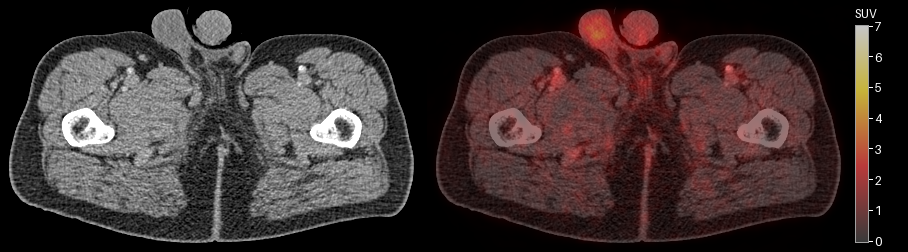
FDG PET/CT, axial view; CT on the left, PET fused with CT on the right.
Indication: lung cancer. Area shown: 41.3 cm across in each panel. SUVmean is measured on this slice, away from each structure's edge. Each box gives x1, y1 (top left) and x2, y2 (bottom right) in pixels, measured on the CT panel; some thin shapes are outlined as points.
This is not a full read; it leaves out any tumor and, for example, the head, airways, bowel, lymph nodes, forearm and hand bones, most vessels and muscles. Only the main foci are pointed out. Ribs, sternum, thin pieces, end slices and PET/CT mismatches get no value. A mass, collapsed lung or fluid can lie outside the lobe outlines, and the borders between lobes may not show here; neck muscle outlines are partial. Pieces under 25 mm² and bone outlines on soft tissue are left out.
Level of the upper thighs, below the pelvic bones.
Structures:
- Left gluteus maximus: x1=254 y1=159 x2=384 y2=216; mean SUV 0.6
- Right gluteus maximus: x1=51 y1=152 x2=182 y2=213; mean SUV 0.6
- Left femur: x1=311 y1=108 x2=361 y2=147; mean SUV 0.7
- Right femur: x1=62 y1=108 x2=113 y2=146; mean SUV 0.8